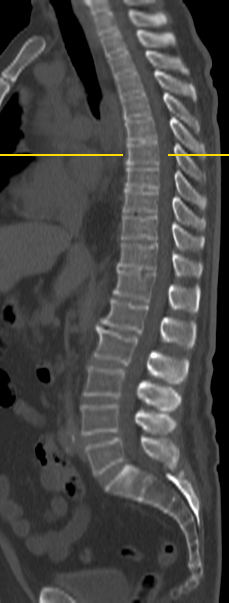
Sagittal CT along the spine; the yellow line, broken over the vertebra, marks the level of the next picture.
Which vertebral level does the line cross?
Level: T7.
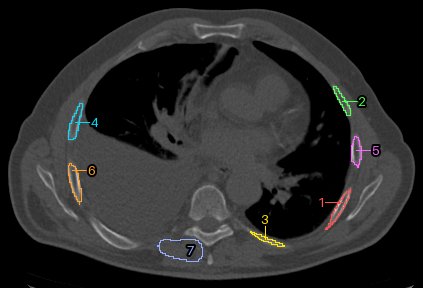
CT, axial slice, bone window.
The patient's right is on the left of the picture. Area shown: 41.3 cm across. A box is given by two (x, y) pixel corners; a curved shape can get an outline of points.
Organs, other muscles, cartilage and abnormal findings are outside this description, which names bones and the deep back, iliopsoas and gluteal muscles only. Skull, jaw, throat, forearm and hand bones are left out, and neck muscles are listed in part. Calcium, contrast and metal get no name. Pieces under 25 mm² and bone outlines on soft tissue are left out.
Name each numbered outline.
1: left 7th rib
2: left 5th rib
3: left 8th rib
4: right 5th rib
5: left 6th rib
6: right 6th rib
7: right deep back muscles
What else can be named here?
Part of T6: (208, 254)-(212, 264)
T7 vertebra: (189, 185)-(227, 221) and (183, 227)-(233, 244)
Right 4th rib: (139, 42)-(145, 50)
Right 7th rib: outline (94, 219) (108, 230) (138, 243) (138, 246) (130, 249) (114, 246) (97, 232) (92, 224)
Sternum: (195, 24)-(239, 38)
Left scapula: outline (380, 175) (382, 179) (375, 191) (358, 212) (347, 220) (358, 204) (363, 189)
Right scapula: outline (38, 165) (51, 174) (57, 196) (78, 219) (63, 209) (53, 192) (43, 182) (37, 172)
Left deep back muscles: (216, 239)-(261, 262)